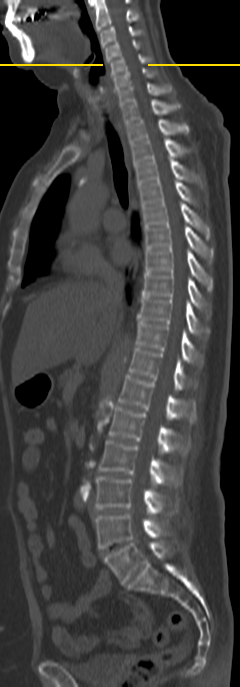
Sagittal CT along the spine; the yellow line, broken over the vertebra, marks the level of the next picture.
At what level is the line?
The line runs through the body of C5.
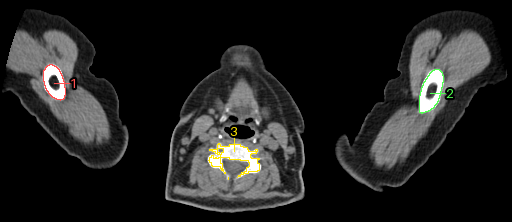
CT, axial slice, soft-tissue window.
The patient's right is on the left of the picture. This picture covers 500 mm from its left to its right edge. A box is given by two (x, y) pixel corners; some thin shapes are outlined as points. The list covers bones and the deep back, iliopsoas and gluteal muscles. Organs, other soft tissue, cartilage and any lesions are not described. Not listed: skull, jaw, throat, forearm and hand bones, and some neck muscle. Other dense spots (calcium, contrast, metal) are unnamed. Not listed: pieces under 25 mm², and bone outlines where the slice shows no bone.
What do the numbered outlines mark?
1: right humerus
2: left humerus
3: C5 vertebra
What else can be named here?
Left deep back muscles (part): (241, 181)-(250, 188)